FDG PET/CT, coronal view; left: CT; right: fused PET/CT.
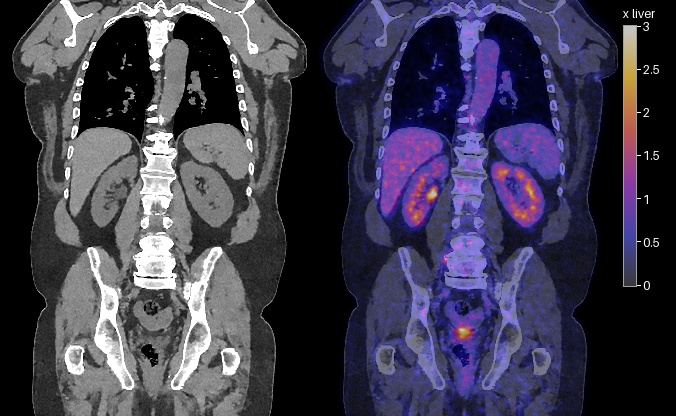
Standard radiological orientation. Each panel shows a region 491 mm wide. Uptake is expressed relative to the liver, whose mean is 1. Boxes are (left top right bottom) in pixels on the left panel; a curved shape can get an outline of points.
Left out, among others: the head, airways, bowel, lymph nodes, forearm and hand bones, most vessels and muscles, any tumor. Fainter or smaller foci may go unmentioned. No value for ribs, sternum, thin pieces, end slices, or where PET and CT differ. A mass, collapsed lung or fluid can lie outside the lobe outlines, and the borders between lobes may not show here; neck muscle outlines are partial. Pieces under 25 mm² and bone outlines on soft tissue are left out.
The plane lies in the back part of the trunk.
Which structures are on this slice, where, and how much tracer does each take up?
Left kidney (180 160 232 226): mean uptake 1.4 times the liver's. Right kidney (91 155 136 225): mean uptake 1.2 times the liver's. The liver is at (68 127 130 216), here 1.0 times the whole liver's mean. Left lower lobe (173 81 243 138) and (186 64 194 86): mean uptake 0.2 times the liver's. The right lower lobe is at (78 69 153 139), mean uptake 0.3 times the liver's. Right middle lobe: (81 96 88 100). Left upper lobe, (173 14 237 104), mean uptake 0.2 times the liver's. The right upper lobe is at (81 15 148 96), mean uptake 0.2 times the liver's. Spleen (182 122 247 178): mean uptake 0.8 times the liver's. The aorta is at (157 39 188 124), mean uptake 0.8 times the liver's. Pulmonary artery at (193 77 199 88). Left deep back muscles: (165 0 180 5). The right deep back muscles are at (140 0 155 5). Left gluteus maximus, (215 390 241 415), mean uptake 0.2 times the liver's. The right gluteus maximus is at (68 389 88 415) and (56 306 64 329), mean uptake 0.2 times the liver's. The left gluteus medius is at (209 255 246 346), mean uptake 0.2 times the liver's. Right gluteus medius (63 251 93 344): mean uptake 0.2 times the liver's. Left gluteus minimus: (209 317 217 331). The right gluteus minimus is at (89 304 98 336). Left psoas (173 184 189 250): mean uptake 0.2 times the liver's. Left iliopsoas at (192 257 201 273). The right psoas is at (117 181 140 260), mean uptake 0.2 times the liver's. Right iliopsoas (99 250 119 283): mean uptake 0.2 times the liver's. Left ilium, acetabulum and ischium outline 212,247 220,247 221,254 210,271 203,296 204,315 208,333 210,334 210,341 208,342 208,348 198,356 196,368 191,371 181,388 172,389 171,380 181,364 184,341 192,320 187,303 188,294 193,282 199,279 203,269 203,262: mean uptake 0.4 times the liver's. The right ilium, acetabulum and ischium are at outline 87,247 94,247 97,251 100,259 100,264 98,265 100,276 104,284 112,287 116,292 117,306 114,321 120,337 123,363 130,378 133,380 133,388 131,389 122,388 117,376 107,363 106,354 96,345 96,325 101,314 101,289 91,269, mean uptake 0.4 times the liver's. Sacrum, (134 277 175 288) and (182 281 188 298), mean uptake 0.5 times the liver's. Left femur (222 349 239 375): mean uptake 0.2 times the liver's. Right femur (63 345 83 375): mean uptake 0.1 times the liver's. Left scapula outline 248,0 254,0 244,9 243,15 249,29 249,38 256,42 257,45 257,50 254,53 250,53 248,49 247,25 244,20 236,11 227,10 243,9 and (210 1 224 8): mean uptake 0.4 times the liver's. Right scapula outline 60,0 69,0 72,8 81,16 89,14 77,21 74,27 75,41 73,45 65,44 65,36 70,34 72,24 70,16 63,8: mean uptake 0.5 times the liver's. Vertebrae (parts of 15 levels), (154 0 164 8) and (137 2 158 15) and (162 2 183 15) and (148 20 166 39) and (150 39 166 53) and (150 52 161 60) and (150 62 159 65) and (150 66 158 70) and (148 107 155 110) and (146 117 157 120) and (148 120 157 123) and (146 132 171 138) and (143 136 173 153) and (141 154 175 173) and (140 175 175 194) and (142 195 169 213) and (140 217 147 228) and (164 217 172 228) and (135 236 173 256) and (134 256 175 276), mean uptake 0.7 times the liver's. Right ribs at outline 132,5 137,5 139,9 134,13 126,13 118,16 104,28 106,21 111,17 122,14 and (145 20 149 25) and (89 42 95 50) and (82 61 87 69) and (76 77 83 85) and (73 92 80 99) and (72 107 79 118) and (71 126 76 138) and (68 146 72 158) and (65 167 69 179) and (64 189 67 198). Left ribs: outline 184,5 189,5 197,10 206,12 212,17 213,20 207,18 206,16 186,11 184,9 and (168 21 174 29) and (223 36 228 44) and (230 55 236 63) and (232 70 238 76) and (236 85 243 91) and (239 100 245 110) and (242 117 247 130) and (246 139 250 150) and (249 162 253 174) and (246 187 250 195).
On PET there is increased uptake at (189 170 195 174), (215 185 222 198) and (219 206 222 208), in or next to the left kidney (highest among them: peak uptake 2.8 times the liver's mean). Increased uptake in or close to the right kidney lies at (103 214 105 218) and (116 189 125 199); brightest of these: peak above 3 times the liver's mean, the top of the scale.
Further areas of uptake in the abdomen or pelvis: (146 329 158 338); peak above 3 times the liver's mean, the top of the scale.